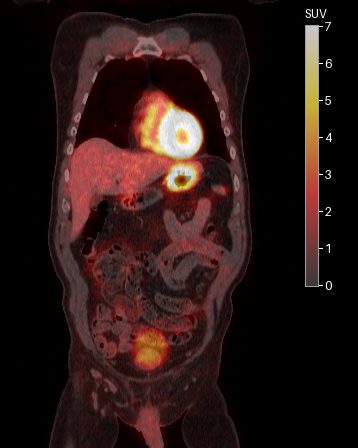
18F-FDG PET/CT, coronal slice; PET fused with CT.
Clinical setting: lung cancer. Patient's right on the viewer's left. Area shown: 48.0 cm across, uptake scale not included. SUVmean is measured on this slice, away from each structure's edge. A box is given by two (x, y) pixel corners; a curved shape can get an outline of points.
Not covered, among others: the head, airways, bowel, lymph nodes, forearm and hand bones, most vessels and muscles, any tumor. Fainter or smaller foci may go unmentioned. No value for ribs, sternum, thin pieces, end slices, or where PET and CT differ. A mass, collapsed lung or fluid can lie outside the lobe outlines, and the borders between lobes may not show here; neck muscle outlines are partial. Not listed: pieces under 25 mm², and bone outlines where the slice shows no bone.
The plane lies in the front part of the trunk.
[{"structure": "urinary bladder", "location": "(135, 349)-(159, 368)", "uptake": "peak SUV 4.4 in this picture"}, {"structure": "gallbladder", "location": "(89, 195)-(102, 207)", "uptake": "SUVmean about 1.1"}, {"structure": "liver", "location": "outline (88, 139) (104, 139) (127, 154) (153, 154) (171, 161) (197, 161) (200, 163) (201, 168) (191, 166) (190, 168) (166, 171) (144, 188) (129, 194) (98, 194) (96, 192) (88, 202) (89, 213) (83, 226) (79, 229) (76, 237) (70, 241) (71, 204) (68, 182) (70, 181) (71, 159) (77, 146)", "uptake": "SUVmean about 2.0"}, {"structure": "right lower lobe", "location": "(76, 139)-(81, 145)"}, {"structure": "right middle lobe", "location": "(76, 94)-(138, 147)", "uptake": "SUVmean about 0.4"}, {"structure": "left upper lobe", "location": "(148, 60)-(227, 158)", "uptake": "SUVmean about 0.4"}, {"structure": "right upper lobe", "location": "(90, 58)-(146, 96)", "uptake": "SUVmean about 0.4"}, {"structure": "stomach", "location": "(121, 187)-(161, 211) and (167, 167)-(201, 190)", "uptake": "SUVmean about 3.6"}, {"structure": "myocardium", "location": "(168, 111)-(201, 155)", "uptake": "over SUV 7, where the scale ends"}, {"structure": "left ventricle", "location": "(176, 118)-(197, 151)", "uptake": "over SUV 7, where the scale ends"}, {"structure": "right ventricle", "location": "(137, 94)-(178, 155)", "uptake": "SUVmean about 5.1"}, {"structure": "portal and splenic vein", "location": "(115, 174)-(122, 179)"}, {"structure": "sternum", "location": "(133, 37)-(160, 55)"}, {"structure": "right ribs", "location": "(104, 56)-(111, 61) and (92, 73)-(95, 81) and (82, 94)-(86, 102) and (74, 112)-(79, 121) and (70, 127)-(75, 134) and (68, 144)-(72, 153) and (65, 169)-(67, 181) and (62, 199)-(67, 211)"}, {"structure": "left ribs", "location": "(184, 54)-(190, 61) and (201, 69)-(205, 80) and (212, 92)-(217, 100) and (220, 111)-(224, 119) and (224, 127)-(229, 134) and (230, 146)-(234, 158) and (235, 174)-(238, 190)"}]
On PET there is increased uptake at (140, 351)-(151, 359), in or next to the urinary bladder (peak SUV 4.4 in this picture).